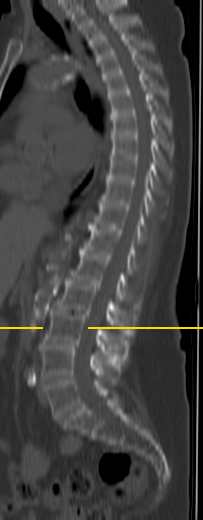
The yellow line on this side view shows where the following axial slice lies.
The line runs through the body of L3.
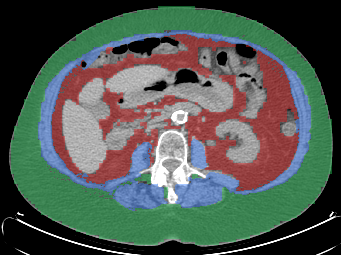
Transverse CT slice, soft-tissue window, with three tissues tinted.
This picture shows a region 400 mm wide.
Body composition at L3:
Green: subcutaneous fat, 315 cm²
Red: visceral fat, 176 cm²
Blue: skeletal muscle, 114 cm²